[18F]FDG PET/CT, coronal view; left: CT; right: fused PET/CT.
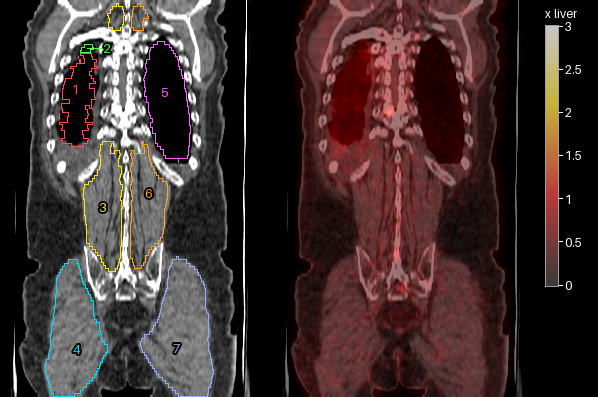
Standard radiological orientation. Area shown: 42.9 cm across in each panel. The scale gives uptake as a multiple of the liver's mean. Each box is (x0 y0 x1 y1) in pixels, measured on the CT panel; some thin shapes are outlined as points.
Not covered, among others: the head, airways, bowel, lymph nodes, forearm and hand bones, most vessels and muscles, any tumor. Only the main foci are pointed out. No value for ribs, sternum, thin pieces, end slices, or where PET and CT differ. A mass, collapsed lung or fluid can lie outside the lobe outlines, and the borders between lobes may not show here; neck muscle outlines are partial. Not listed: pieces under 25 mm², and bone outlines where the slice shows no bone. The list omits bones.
The plane lies in the back part of the trunk.
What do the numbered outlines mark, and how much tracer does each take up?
1: lower lobe of the right lung
2: upper lobe of the right lung
3: right paraspinal muscles, about 0.5 x liver
4: right gluteus maximus, about 0.4 x liver
5: lower lobe of the left lung, about 0.3 x liver
6: left paraspinal muscles, about 0.4 x liver
7: left gluteus maximus, about 0.3 x liver